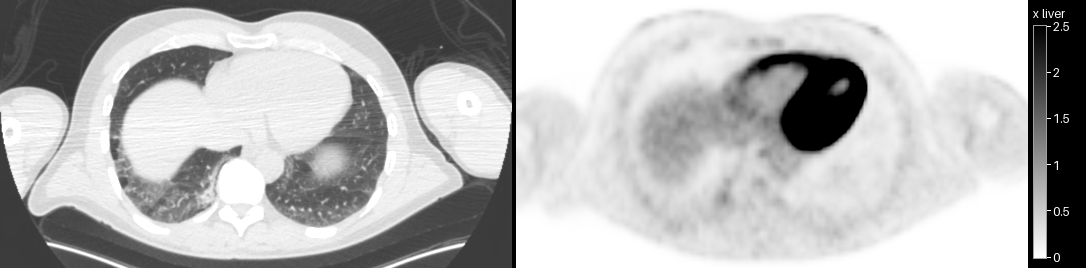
FDG PET/CT, transverse slice (lung window); CT on the left, PET in inverted gray scale on the right.
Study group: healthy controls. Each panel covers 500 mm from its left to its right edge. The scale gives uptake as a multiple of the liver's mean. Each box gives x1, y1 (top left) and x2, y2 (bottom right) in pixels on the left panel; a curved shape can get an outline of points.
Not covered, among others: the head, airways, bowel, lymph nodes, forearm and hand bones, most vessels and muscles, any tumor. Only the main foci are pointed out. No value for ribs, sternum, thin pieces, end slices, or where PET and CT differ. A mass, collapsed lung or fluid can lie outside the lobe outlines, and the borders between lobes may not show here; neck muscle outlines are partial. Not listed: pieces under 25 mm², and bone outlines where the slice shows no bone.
Lower chest and upper abdomen.
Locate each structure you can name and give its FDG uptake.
Outlined structures:
- Liver: x1=127 y1=85 x2=212 y2=170; here 1.0 times the whole liver's mean
- Lower lobe of the left lung: x1=265 y1=136 x2=386 y2=227; about 0.3 x liver
- Lower lobe of the right lung: outline 124,110 123,144 134,162 132,164 144,176 169,177 181,160 192,152 193,146 203,146 218,153 240,146 240,153 218,171 215,196 208,207 185,221 169,224 149,218 133,205 121,187 110,152 110,117; about 0.4 x liver
- Middle lobe of the right lung: x1=110 y1=45 x2=232 y2=116; about 0.2 x liver
- Upper lobe of the left lung: x1=332 y1=65 x2=387 y2=141; about 0.2 x liver
- Heart muscle: outline 318,61 334,64 347,78 344,107 322,136 303,147 284,147 269,131 269,108 294,75; above the display maximum of 2.5 x liver
- Right atrium: x1=212 y1=77 x2=256 y2=128; about 1.2 x liver
- Left ventricle: x1=280 y1=69 x2=340 y2=134; above the display maximum of 2.5 x liver
- Right ventricle: x1=228 y1=52 x2=317 y2=114; about 1.5 x liver
- Aorta: x1=256 y1=151 x2=283 y2=181; about 0.7 x liver
- IVC: x1=199 y1=119 x2=248 y2=149; about 0.8 x liver
- Left paraspinal muscles: x1=246 y1=223 x2=299 y2=245; about 0.3 x liver
- Right paraspinal muscles: x1=186 y1=221 x2=236 y2=247; about 0.4 x liver
- Left humerus: x1=458 y1=92 x2=480 y2=114; about 0.3 x liver
- Right humerus: x1=2 y1=118 x2=20 y2=144; about 0.2 x liver
- Sternum: x1=228 y1=34 x2=267 y2=47
- Vertebrae (parts of two levels): x1=220 y1=160 x2=263 y2=204 and x1=220 y1=206 x2=236 y2=214 and x1=251 y1=206 x2=260 y2=213 and outline 260,211 262,211 262,217 251,222 240,234 231,222 220,216 220,214 231,215 242,220; about 0.5 x liver
- Right ribs: x1=152 y1=38 x2=177 y2=51 and x1=114 y1=63 x2=128 y2=82 and x1=103 y1=95 x2=111 y2=114 and x1=101 y1=131 x2=108 y2=153 and x1=109 y1=168 x2=122 y2=199 and x1=195 y1=206 x2=215 y2=221 and x1=134 y1=215 x2=168 y2=233
- Left ribs: x1=318 y1=44 x2=339 y2=59 and x1=368 y1=75 x2=380 y2=96 and x1=388 y1=115 x2=396 y2=134 and x1=385 y1=152 x2=394 y2=173 and x1=360 y1=189 x2=380 y2=216 and x1=306 y1=228 x2=336 y2=237